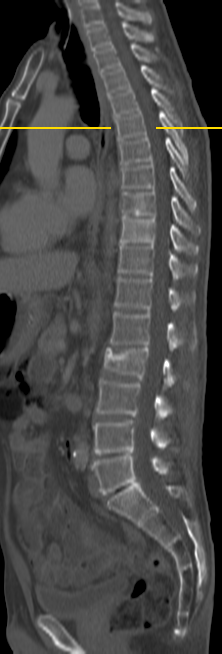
Sagittal CT along the spine; the yellow line, broken over the vertebra, marks the level of the next picture.
The line crosses the T6 vertebral body.
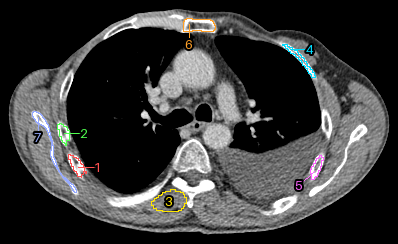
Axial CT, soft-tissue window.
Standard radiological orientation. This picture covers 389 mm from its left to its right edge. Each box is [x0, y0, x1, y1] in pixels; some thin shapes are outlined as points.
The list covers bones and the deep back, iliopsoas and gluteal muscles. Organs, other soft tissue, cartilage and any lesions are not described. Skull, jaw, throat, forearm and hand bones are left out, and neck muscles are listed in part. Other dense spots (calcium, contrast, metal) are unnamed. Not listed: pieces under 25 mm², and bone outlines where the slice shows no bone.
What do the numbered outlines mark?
1: right rib 6
2: right rib 5
3: right paraspinal muscles
4: left rib 3
5: left rib 5
6: sternum
7: right scapula
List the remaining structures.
Part of T5: [188, 200, 192, 206]
T6: [174, 140, 210, 173] and [173, 180, 213, 197]
Part of T7: [176, 178, 184, 183]
Left rib 4: [322, 112, 330, 137]
Left rib 6: [264, 197, 295, 214]
Right rib 3: [104, 17, 137, 39]
Right rib 4: [61, 72, 72, 99]
Right rib 7: outline 166,179 159,191 148,199 126,205 114,205 111,202 114,198 117,200 132,198
Left scapula: outline 359,125 364,125 366,131 349,145 346,159 338,172 325,186 310,195 310,190 325,182 341,164 350,136
Left paraspinal muscles: [196, 192, 233, 217]